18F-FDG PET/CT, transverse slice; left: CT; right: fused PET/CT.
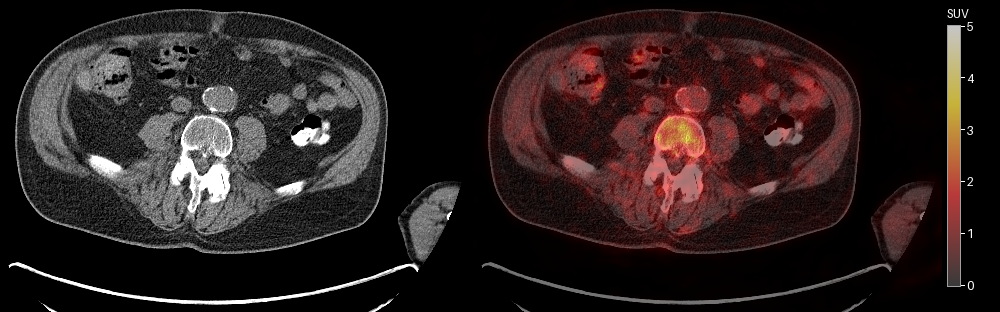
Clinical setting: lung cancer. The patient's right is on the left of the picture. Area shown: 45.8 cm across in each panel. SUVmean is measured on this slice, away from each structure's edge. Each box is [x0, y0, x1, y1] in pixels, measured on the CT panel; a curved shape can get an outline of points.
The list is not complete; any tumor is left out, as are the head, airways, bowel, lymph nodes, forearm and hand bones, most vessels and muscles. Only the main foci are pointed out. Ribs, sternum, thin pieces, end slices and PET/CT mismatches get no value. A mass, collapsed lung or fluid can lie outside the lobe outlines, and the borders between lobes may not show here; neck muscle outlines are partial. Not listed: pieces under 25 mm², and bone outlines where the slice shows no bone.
Level of the iliac crests.
Structures:
Aorta: [202, 86, 236, 111]; SUVmean 1.2
Inferior vena cava: [171, 97, 190, 111]; SUVmean 0.9
Left deep back muscles: [197, 183, 261, 231]; SUVmean 0.6
Right deep back muscles: [131, 166, 186, 225]; SUVmean 0.8
Left psoas: [237, 117, 264, 162]; SUVmean 0.8
Right psoas: [142, 114, 175, 148]; SUVmean 0.7
Left ilium: [274, 180, 304, 196]
Right ilium: [88, 155, 125, 177]
Vertebrae (parts of two levels): [179, 115, 232, 211] and [170, 163, 179, 182] and [222, 169, 229, 194]; SUVmean 2.2